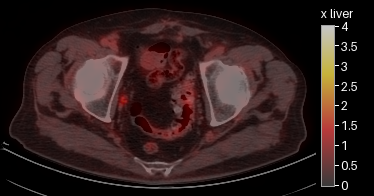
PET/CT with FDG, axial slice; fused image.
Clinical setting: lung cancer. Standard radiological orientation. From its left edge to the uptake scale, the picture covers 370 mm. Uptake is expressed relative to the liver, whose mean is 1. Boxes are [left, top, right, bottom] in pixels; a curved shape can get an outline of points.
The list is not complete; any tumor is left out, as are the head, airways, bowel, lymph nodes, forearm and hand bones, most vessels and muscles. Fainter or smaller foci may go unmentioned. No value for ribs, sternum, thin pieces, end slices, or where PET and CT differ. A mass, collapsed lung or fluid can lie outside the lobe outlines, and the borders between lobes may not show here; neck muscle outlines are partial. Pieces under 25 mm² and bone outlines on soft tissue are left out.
Pelvic level.
Structures:
- Left external iliac or femoral artery: [215, 47, 223, 54]
- Right external iliac or femoral artery: [101, 39, 108, 46]
- Left external iliac or femoral vein: [204, 51, 216, 60]
- Right external iliac or femoral vein: [109, 43, 118, 53]
- Left gluteus maximus: [184, 122, 280, 168]; mean uptake 0.3 times the liver's
- Right gluteus maximus: outline 46,118 82,129 104,140 131,159 136,168 130,170 106,163 60,145 42,132 41,123; mean uptake 0.3 times the liver's
- Left gluteus medius: [259, 81, 290, 120]; mean uptake 0.3 times the liver's
- Right gluteus medius: [34, 73, 58, 114]; mean uptake 0.3 times the liver's
- Left gluteus minimus: outline 269,71 274,74 274,82 268,94 255,111 247,112 249,102; mean uptake 0.3 times the liver's
- Right gluteus minimus: [54, 66, 78, 109]; mean uptake 0.3 times the liver's
- Left iliopsoas: [221, 47, 263, 63]; mean uptake 0.3 times the liver's
- Right iliopsoas: [67, 37, 106, 57]; mean uptake 0.4 times the liver's
- Left ilium and acetabulum: [200, 60, 250, 125]; mean uptake 0.2 times the liver's
- Right ilium and acetabulum: [75, 55, 126, 121]; mean uptake 0.3 times the liver's
- Sacrum: [135, 158, 181, 174]
- Left femur: [223, 80, 229, 85]
- Right femur: [73, 66, 103, 93]